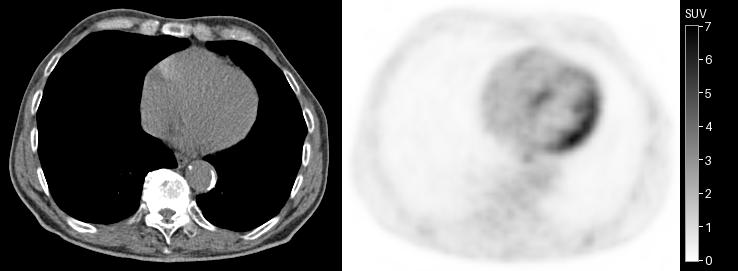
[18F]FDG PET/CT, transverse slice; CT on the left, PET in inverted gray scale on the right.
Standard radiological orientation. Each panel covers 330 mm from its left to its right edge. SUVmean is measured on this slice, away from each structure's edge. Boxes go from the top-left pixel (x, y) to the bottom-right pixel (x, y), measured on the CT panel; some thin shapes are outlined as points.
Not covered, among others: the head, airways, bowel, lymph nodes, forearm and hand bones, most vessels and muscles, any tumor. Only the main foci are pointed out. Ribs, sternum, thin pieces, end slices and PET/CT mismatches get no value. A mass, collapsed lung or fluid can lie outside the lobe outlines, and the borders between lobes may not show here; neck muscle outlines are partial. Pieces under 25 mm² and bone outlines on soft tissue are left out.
Thoracic level.
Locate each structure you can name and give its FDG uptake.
Left lower lobe, (197, 98) to (305, 231), SUVmean about 0.3. Right lower lobe, (37, 73) to (176, 223), SUVmean about 0.3. Right middle lobe (51, 32) to (188, 106): SUVmean about 0.3. The left upper lobe is at outline (212, 41) (239, 41) (258, 48) (281, 70) (295, 97) (283, 98) (260, 111) (262, 93) (256, 79) (225, 52) (209, 49) (206, 42), SUVmean about 0.3. Myocardium outline (232, 67) (245, 70) (255, 79) (261, 93) (261, 109) (255, 126) (244, 140) (230, 148) (212, 151) (208, 144) (236, 135) (248, 121) (252, 109) (248, 82) (239, 75) (231, 75) (210, 97) (192, 104) (185, 117) (185, 102) (214, 76): SUVmean about 3.6. The left atrium is at (172, 122) to (207, 148), SUVmean about 2.0. The right atrium is at (137, 70) to (181, 135), SUVmean about 1.8. The left ventricle is at (186, 76) to (251, 143), SUVmean about 2.6. Right ventricle (160, 48) to (231, 104): SUVmean about 1.9. The aorta is at (186, 159) to (215, 192), SUVmean about 1.7. Inferior vena cava: (142, 122) to (150, 134). Left deep back muscles (172, 230) to (227, 251): SUVmean about 0.9. Right deep back muscles, (109, 229) to (161, 251), SUVmean about 0.9. Sternum at (162, 24) to (187, 35). Vertebrae (parts of two levels) at (146, 169) to (162, 178) and (152, 170) to (188, 220) and (145, 184) to (164, 209) and (146, 209) to (161, 218) and outline (146, 218) (156, 219) (163, 224) (173, 224) (183, 219) (188, 221) (172, 232) (168, 241) (158, 228) (146, 225) and (185, 224) to (195, 235). The right ribs are at (45, 55) to (59, 75) and (31, 92) to (41, 114) and (31, 130) to (38, 151) and (37, 169) to (48, 195) and (134, 205) to (145, 219) and (69, 219) to (96, 232). The left ribs are at (285, 72) to (299, 94) and (303, 110) to (313, 132) and (302, 144) to (308, 164) and (291, 176) to (301, 195) and (188, 202) to (213, 229) and (242, 218) to (276, 238).